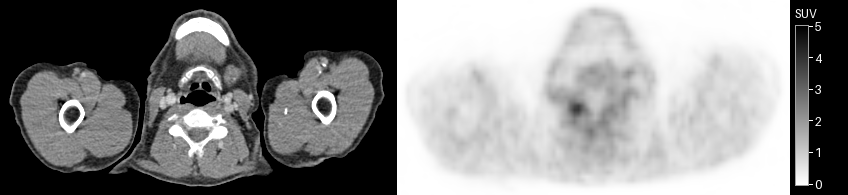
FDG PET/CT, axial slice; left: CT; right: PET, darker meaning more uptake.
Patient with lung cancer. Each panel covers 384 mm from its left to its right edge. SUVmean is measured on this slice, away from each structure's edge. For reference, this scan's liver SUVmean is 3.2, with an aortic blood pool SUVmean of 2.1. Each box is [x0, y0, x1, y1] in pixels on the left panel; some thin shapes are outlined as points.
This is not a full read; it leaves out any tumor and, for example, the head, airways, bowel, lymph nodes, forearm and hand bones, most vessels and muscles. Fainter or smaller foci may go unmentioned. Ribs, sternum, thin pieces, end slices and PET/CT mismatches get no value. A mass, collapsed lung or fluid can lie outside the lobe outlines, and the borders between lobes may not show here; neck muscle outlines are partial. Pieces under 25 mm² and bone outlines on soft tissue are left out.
Level of the middle cervical spine.
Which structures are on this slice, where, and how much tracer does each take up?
Left humerus, [312, 90, 335, 123], SUVmean about 0.8. Right humerus [59, 99, 84, 132]: SUVmean about 0.6. Cervical vertebrae (parts of two levels), [185, 109, 225, 126] and [171, 126, 181, 129] and outline 218,127 224,127 227,132 222,137 209,138 202,146 201,155 196,152 189,155 191,146 188,141 182,135 169,132 169,129 181,130 191,141 199,143, SUVmean about 1.8.